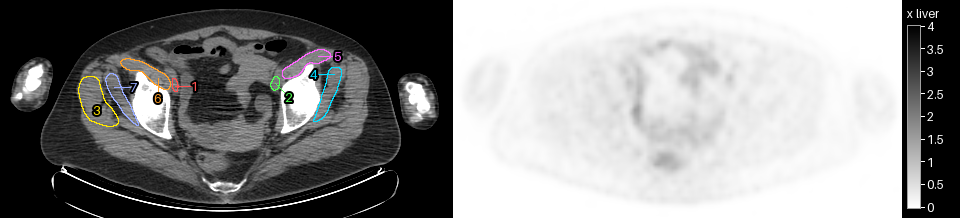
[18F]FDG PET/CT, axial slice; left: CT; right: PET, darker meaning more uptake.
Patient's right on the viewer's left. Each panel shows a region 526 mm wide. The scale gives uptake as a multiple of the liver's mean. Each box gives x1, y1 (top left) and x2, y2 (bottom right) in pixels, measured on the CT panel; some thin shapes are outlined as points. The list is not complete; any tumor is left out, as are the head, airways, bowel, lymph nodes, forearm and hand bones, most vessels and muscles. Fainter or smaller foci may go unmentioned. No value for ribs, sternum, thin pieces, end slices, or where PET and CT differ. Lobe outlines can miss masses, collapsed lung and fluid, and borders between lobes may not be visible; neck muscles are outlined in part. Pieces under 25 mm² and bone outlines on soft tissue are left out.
Pelvis.
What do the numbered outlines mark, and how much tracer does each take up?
1: right external iliac vein
2: left external iliac vein
3: right gluteus medius, about 0.3 x liver
4: left gluteus minimus, about 0.2 x liver
5: left iliopsoas muscle, about 0.2 x liver
6: right iliopsoas muscle, about 0.3 x liver
7: right gluteus minimus, about 0.3 x liver
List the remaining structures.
Left external iliac artery: x1=275 y1=68 x2=281 y2=76
Right external iliac artery: x1=165 y1=68 x2=175 y2=77
Left gluteus maximus: outline 362,115 358,135 343,148 294,165 270,178 256,177 259,168 275,155 318,132; about 0.2 x liver
Right gluteus maximus: outline 90,121 121,131 184,163 195,173 197,184 192,185 163,175 107,151 91,134; about 0.3 x liver
Left gluteus medius: x1=325 y1=66 x2=365 y2=123; about 0.2 x liver
Left iliac bone and acetabulum: x1=281 y1=65 x2=318 y2=132; about 0.3 x liver
Right iliac bone and acetabulum: x1=133 y1=72 x2=169 y2=138; about 0.4 x liver
Coccyx or lowest sacrum: x1=201 y1=177 x2=248 y2=192